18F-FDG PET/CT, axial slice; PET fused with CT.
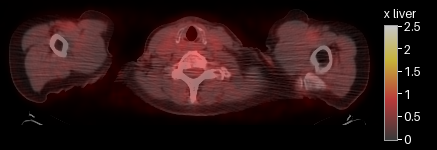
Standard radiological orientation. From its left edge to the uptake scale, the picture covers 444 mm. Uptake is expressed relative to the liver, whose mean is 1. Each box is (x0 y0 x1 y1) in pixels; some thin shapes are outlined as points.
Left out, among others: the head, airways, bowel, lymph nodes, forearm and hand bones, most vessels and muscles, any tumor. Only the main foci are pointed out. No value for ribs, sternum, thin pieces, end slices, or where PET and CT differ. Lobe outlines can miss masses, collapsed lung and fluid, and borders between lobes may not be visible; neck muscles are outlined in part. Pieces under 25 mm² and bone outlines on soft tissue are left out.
Lower neck and top of the chest.
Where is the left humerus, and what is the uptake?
At (311 45 331 72); about 0.1 x liver.
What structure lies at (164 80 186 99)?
Right paraspinal muscles, about 0.4 x liver.
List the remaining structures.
Left scapula: (305 73 321 85)
Right humerus: (50 34 67 56); about 0.2 x liver
Vertebrae (parts of two levels): outline 193,51 207,62 204,67 183,68 181,72 191,79 207,71 212,77 204,78 197,85 195,102 192,103 189,100 191,91 188,84 181,78 174,78 165,68 178,63 184,55 and (208 69 223 79); about 0.7 x liver
Left paraspinal muscles: (199 82 219 101); about 0.3 x liver